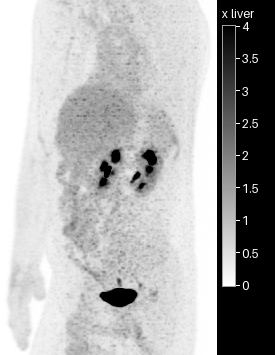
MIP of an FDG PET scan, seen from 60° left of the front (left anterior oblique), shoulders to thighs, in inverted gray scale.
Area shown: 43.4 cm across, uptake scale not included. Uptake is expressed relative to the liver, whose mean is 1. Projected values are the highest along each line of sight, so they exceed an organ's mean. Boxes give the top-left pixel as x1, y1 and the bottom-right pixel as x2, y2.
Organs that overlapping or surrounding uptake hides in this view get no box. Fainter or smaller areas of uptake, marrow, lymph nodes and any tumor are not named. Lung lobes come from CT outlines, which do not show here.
| Structure | Location | Uptake |
|---|---|---|
| liver | x1=50 y1=80 x2=140 y2=178 | projected value about 1.4 x the liver's mean |
| spleen | x1=135 y1=97 x2=178 y2=167 | projected value about 1.0 x the liver's mean |
| right kidney | x1=88 y1=138 x2=126 y2=198 | peak above 4 times the liver's mean, the top of the scale |
| left kidney | x1=127 y1=138 x2=165 y2=201 | peak above 4 times the liver's mean, the top of the scale |
| urinary bladder | x1=94 y1=283 x2=139 y2=309 | peak above 4 times the liver's mean, the top of the scale |